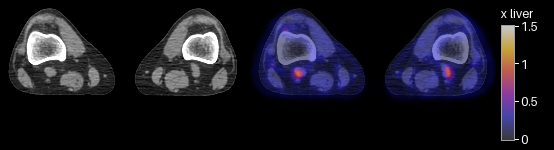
PET/CT with FDG, transverse slice; CT on the left, PET fused with CT on the right.
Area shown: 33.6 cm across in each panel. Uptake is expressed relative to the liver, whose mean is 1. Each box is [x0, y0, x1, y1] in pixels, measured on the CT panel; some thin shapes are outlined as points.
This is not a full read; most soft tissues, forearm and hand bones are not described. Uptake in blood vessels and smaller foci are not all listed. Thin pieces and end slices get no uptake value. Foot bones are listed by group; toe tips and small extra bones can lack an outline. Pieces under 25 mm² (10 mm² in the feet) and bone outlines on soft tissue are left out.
Thigh level.
[{"structure": "left femur", "location": "[182, 32, 218, 63]", "uptake": "mean uptake 0.1 times the liver's"}, {"structure": "right femur", "location": "[27, 31, 65, 64]", "uptake": "mean uptake 0.1 times the liver's"}]